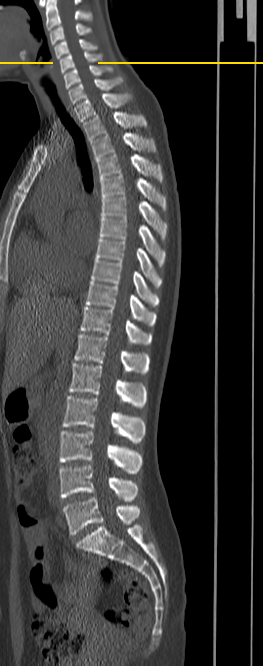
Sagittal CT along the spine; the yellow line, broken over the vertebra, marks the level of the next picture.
Level: C5.
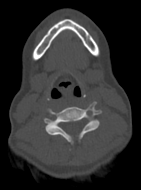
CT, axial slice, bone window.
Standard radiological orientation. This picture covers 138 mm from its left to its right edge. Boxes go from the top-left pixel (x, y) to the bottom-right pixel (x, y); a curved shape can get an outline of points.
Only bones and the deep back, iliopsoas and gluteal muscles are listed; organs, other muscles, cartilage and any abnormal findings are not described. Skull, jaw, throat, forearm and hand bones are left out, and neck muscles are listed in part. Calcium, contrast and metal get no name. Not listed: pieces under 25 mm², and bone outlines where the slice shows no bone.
C5 vertebra: outline (94, 101) (94, 109) (100, 110) (99, 114) (92, 115) (92, 110) (87, 109) (88, 117) (57, 124) (73, 138) (73, 145) (63, 135) (46, 131) (44, 118) (52, 121) (57, 118) (49, 109) (52, 112) (60, 112) (67, 107) (86, 109) and (78, 119) to (99, 140).